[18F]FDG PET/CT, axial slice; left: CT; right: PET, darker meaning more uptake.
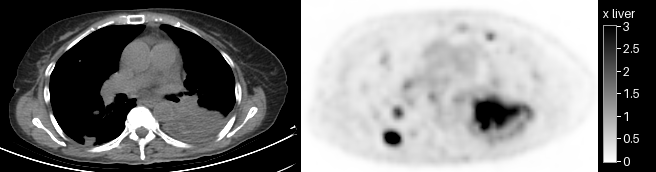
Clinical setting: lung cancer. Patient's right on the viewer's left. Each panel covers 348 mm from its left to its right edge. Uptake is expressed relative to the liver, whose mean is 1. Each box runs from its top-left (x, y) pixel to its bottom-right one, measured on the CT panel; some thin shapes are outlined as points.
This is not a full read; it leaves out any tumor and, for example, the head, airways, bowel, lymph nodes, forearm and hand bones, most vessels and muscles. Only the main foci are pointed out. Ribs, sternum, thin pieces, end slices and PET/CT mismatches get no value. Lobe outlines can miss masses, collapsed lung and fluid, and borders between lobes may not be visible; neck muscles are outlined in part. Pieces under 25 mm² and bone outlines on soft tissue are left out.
The slice passes through the chest.
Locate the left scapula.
At (227, 107) to (256, 136).
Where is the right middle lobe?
At (58, 69) to (107, 101).
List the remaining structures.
Sternum: (126, 15) to (144, 24)
Right ribs: (67, 30) to (91, 49) and (45, 64) to (53, 76) and (44, 88) to (49, 103) and (51, 116) to (64, 138) and outline (127, 123) (130, 128) (129, 133) (115, 146) (105, 150) (93, 150) (117, 138) (124, 131)
Right scapula: (33, 118) to (64, 145)
Vertebrae (parts of two levels): (130, 108) to (153, 128) and (130, 128) to (136, 138) and (146, 131) to (153, 138) and (138, 136) to (153, 158)
Pulmonary artery: (152, 43) to (175, 69) and (111, 75) to (146, 92); mean uptake 0.8 times the liver's
Aorta: (123, 40) to (149, 69) and (154, 102) to (172, 120); mean uptake 0.8 times the liver's
Right deep back muscles: (117, 142) to (138, 155)
Left ribs: (177, 24) to (198, 34) and (222, 53) to (233, 66) and (235, 85) to (240, 102) and (217, 118) to (233, 140) and (152, 122) to (184, 146)
Right lower lobe: (51, 97) to (135, 145); mean uptake 0.4 times the liver's away from the focus
Left upper lobe: (161, 25) to (235, 111) and (220, 112) to (226, 118); mean uptake 0.4 times the liver's
Right upper lobe: outline (120, 25) (144, 27) (122, 48) (117, 69) (108, 75) (77, 68) (69, 70) (60, 80) (60, 92) (51, 98) (51, 74) (60, 57) (87, 35) (106, 26); mean uptake 0.3 times the liver's
Left deep back muscles: (146, 141) to (173, 156); mean uptake 0.4 times the liver's
There is a focus of increased uptake in the right lung field, in or next to the right lower lobe (peak over 3 x liver, where the scale ends), at (82, 129) to (100, 146). Increased uptake in the chest, left of the midline, next to the left upper lobe covers (171, 94) to (230, 133) (peak over 3 x liver, where the scale ends). There is a focus of increased uptake at the edge of the right lower lobe (peak uptake 2.4 times the liver's mean), at (92, 107) to (101, 117). A focus of increased uptake lies in the chest, left of the midline, next to a left rib, at (216, 123) to (221, 128); peak uptake 1.5 times the liver's mean.